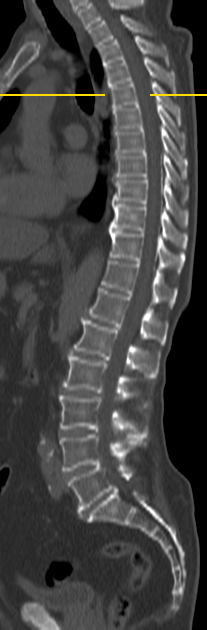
Sagittal CT along the spine; the yellow line, broken over the vertebra, marks the level of the next picture.
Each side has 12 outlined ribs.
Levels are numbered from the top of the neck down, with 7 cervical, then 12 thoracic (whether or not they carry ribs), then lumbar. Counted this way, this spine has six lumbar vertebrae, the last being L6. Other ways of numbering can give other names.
The line runs through the body of T5.
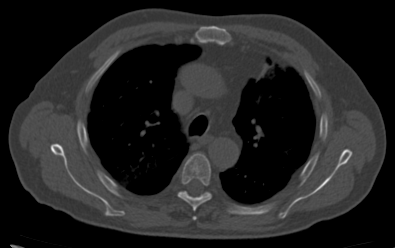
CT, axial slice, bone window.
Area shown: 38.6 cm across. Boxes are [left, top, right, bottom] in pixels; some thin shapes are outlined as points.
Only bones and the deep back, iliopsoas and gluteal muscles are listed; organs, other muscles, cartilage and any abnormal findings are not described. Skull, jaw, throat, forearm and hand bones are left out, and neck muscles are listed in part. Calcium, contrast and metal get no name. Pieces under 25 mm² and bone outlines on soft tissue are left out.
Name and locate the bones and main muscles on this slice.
Labeled structures:
T5 vertebra: [182, 153, 210, 184] and [177, 191, 211, 209]
Left 3rd rib: [305, 71, 321, 98]
Left 4th rib: [320, 114, 327, 140]
Left 5th rib: [299, 154, 318, 186]
Left 6th rib: [232, 205, 270, 214]
Right 3rd rib: [86, 51, 117, 92]
Right 4th rib: [77, 122, 87, 153]
Right 5th rib: [98, 171, 120, 197]
Sternum: [195, 26, 230, 44]
Left scapula: outline 345,149 348,149 351,155 330,179 314,193 295,202 283,217 279,217 279,214 295,199 313,191 333,171
Right scapula: outline 53,144 59,144 63,148 69,171 83,187 124,213 105,214 103,202 82,189 72,179 63,158 52,152
Left deep back muscles: [200, 202, 227, 221]
Right deep back muscles: [160, 201, 190, 218]